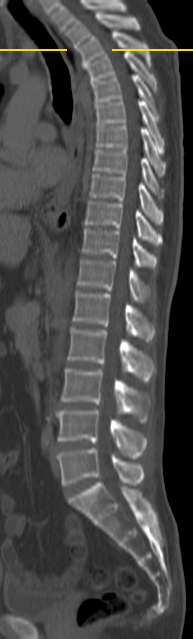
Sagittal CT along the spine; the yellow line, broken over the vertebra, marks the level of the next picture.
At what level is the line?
The line runs through the body of T3.
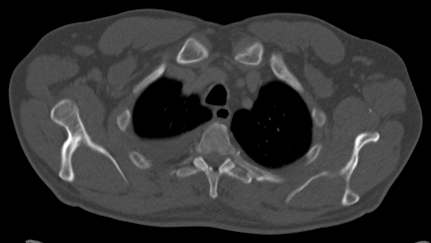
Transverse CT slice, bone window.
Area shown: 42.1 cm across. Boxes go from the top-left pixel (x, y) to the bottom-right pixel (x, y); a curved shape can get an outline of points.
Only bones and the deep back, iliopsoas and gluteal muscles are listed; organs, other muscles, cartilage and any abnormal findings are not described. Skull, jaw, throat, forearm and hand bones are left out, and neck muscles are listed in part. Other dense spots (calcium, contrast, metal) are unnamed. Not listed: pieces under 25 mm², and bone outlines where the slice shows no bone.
[{"structure": "T3", "location": "(197, 124) to (233, 153) and (203, 167) to (221, 197)"}, {"structure": "part of T4", "location": "(218, 159) to (250, 183) and (177, 157) to (207, 175)"}, {"structure": "left rib 1", "location": "outline (274, 54) (281, 57) (288, 72) (301, 85) (301, 92) (275, 75) (271, 66) (271, 57)"}, {"structure": "left rib 2", "location": "(312, 110) to (324, 126)"}, {"structure": "left rib 3", "location": "(306, 145) to (321, 164)"}, {"structure": "left rib 4", "location": "outline (235, 151) (257, 172) (262, 170) (281, 180) (258, 180) (235, 161) (233, 157)"}, {"structure": "right rib 1", "location": "(134, 64) to (164, 93)"}, {"structure": "right rib 2", "location": "(117, 110) to (130, 130)"}, {"structure": "right rib 3", "location": "(129, 151) to (150, 167)"}, {"structure": "left clavicle", "location": "(236, 40) to (262, 65)"}, {"structure": "right clavicle", "location": "(175, 38) to (207, 63)"}, {"structure": "left scapula", "location": "outline (364, 131) (376, 131) (379, 137) (377, 141) (365, 144) (359, 152) (349, 182) (350, 188) (358, 195) (355, 202) (342, 204) (345, 181) (340, 175) (332, 178) (322, 175) (294, 193) (310, 177) (341, 168) (350, 155) (355, 137)"}, {"structure": "right scapula", "location": "outline (62, 99) (72, 100) (77, 105) (87, 132) (115, 160) (127, 183) (108, 157) (98, 155) (84, 145) (71, 158) (73, 181) (60, 177) (59, 153) (68, 135) (51, 119) (50, 112)"}, {"structure": "left paraspinal muscles", "location": "(220, 178) to (251, 200)"}, {"structure": "right paraspinal muscles", "location": "(172, 174) to (207, 197)"}]